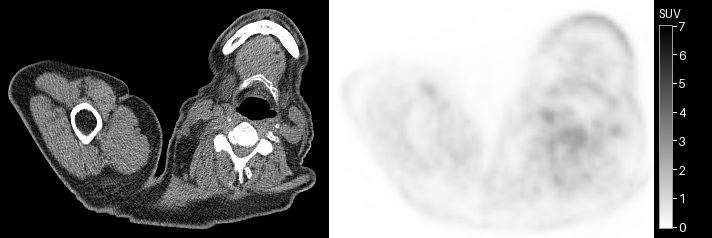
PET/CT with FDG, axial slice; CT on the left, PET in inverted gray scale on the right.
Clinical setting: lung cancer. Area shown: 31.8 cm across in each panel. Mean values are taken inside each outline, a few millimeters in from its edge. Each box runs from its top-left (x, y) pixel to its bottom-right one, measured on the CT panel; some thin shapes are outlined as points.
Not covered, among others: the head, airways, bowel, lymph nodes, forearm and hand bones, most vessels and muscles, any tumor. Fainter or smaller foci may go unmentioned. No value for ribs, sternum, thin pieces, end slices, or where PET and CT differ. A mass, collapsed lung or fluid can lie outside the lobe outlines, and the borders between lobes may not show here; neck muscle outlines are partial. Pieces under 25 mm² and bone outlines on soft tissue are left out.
Level of the middle cervical spine.
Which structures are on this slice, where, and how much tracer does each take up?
Right humerus, (71, 103) to (101, 144), mean SUV 0.5. Cervical vertebrae (parts of two levels), (232, 122) to (257, 144) and (267, 133) to (278, 141) and (229, 133) to (237, 142) and outline (218, 134) (225, 137) (232, 153) (239, 159) (249, 156) (261, 140) (268, 140) (269, 146) (263, 153) (256, 152) (246, 160) (243, 167) (249, 170) (242, 168) (242, 181) (229, 151) (215, 149) (213, 140) and (264, 145) to (271, 153) and (246, 171) to (251, 176), mean SUV 2.2.